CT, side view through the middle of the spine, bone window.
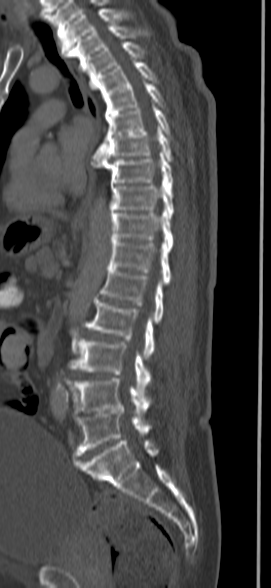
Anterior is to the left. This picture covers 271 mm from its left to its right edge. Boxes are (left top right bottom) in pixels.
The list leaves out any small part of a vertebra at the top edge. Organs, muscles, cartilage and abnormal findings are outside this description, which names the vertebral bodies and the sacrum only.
Vertebral bodies, top to bottom:
- C7: (45 0 57 11) (cut by the top edge)
- T1: (52 2 78 27)
- T2: (58 17 90 49)
- T3: (72 35 100 59)
- T4: (87 52 114 77)
- T5: (94 70 126 93)
- T6: (106 87 134 113)
- T7: (107 111 141 134)
- T8: (100 135 148 155)
- T9: (112 161 151 182)
- T10: (114 186 155 209)
- T11: (113 213 155 237)
- T12: (111 243 151 269)
- L1: (103 270 145 301)
- L2: (93 303 134 336)
- L3: (74 341 124 371)
- L4: (71 379 118 410)
- L5: (80 410 119 448)
- Sacrum and coccyx: (84 438 197 557)